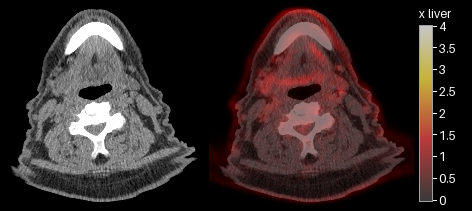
[18F]FDG PET/CT, transverse slice; left: CT; right: fused PET/CT.
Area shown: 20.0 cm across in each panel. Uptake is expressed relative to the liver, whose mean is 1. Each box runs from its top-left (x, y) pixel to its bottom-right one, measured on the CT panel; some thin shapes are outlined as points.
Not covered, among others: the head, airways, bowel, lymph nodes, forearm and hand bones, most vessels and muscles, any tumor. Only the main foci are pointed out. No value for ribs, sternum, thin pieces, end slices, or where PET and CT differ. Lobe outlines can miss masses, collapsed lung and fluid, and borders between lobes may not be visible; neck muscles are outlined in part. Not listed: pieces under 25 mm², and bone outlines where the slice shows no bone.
Level of the middle cervical spine.
Structures:
- Cervical vertebrae (parts of two levels): (85, 102) to (104, 111) and outline (105, 106) (109, 109) (109, 116) (120, 114) (123, 120) (104, 136) (107, 154) (100, 151) (92, 156) (94, 143) (83, 134) (71, 134) (70, 126) (79, 119) (77, 115) (82, 111) (95, 117); mean uptake 0.4 times the liver's
There is a focus of increased uptake at the level of the middle of the neck, over 4 cm in front of the spine, near the midline (peak uptake 1.7 times the liver's mean), at (95, 10) to (115, 21).